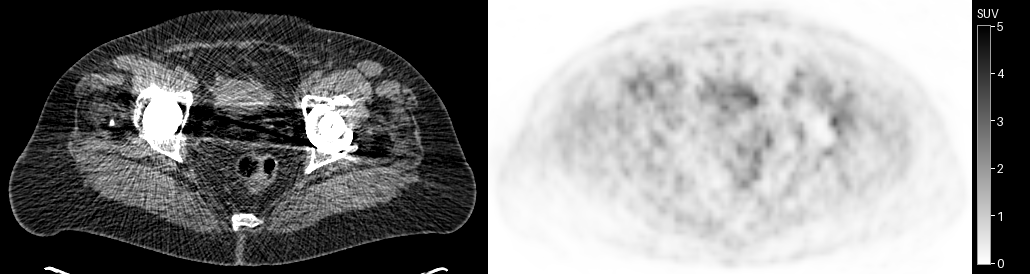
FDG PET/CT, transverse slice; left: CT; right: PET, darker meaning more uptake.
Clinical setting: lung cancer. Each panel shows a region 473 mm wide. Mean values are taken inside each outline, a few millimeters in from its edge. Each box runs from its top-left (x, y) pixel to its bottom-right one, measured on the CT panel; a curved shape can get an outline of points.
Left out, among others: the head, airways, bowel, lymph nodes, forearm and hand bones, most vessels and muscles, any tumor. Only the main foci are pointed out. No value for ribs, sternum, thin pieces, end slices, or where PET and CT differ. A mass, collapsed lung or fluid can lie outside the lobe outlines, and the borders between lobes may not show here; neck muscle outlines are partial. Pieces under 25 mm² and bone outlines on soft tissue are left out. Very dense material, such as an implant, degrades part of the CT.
Pelvic level.
Outlined structures:
Urinary bladder: (222, 81) to (260, 112); peak SUV 3.0 in this picture
Left external iliac or femoral artery: (311, 71) to (322, 80)
Right external iliac or femoral artery: (175, 66) to (185, 74)
Left external iliac or femoral vein: (299, 78) to (311, 93)
Right external iliac or femoral vein: (183, 72) to (196, 88)
Left gluteus maximus: (274, 165) to (410, 230); SUVmean 0.7
Right gluteus maximus: (80, 152) to (216, 231); SUVmean 0.7
Right gluteus medius: (85, 131) to (121, 151); SUVmean 1.1
Left iliopsoas: (314, 69) to (364, 93); SUVmean 1.1
Right iliopsoas: (132, 60) to (182, 90); SUVmean 1.3
Left hip bone: (300, 94) to (353, 173); SUVmean 1.0
Right hip bone: (134, 83) to (193, 162); SUVmean 1.2
Coccyx or lowest sacrum: (228, 214) to (261, 230); SUVmean 0.5
Left femur: (317, 111) to (345, 141); SUVmean 0.3